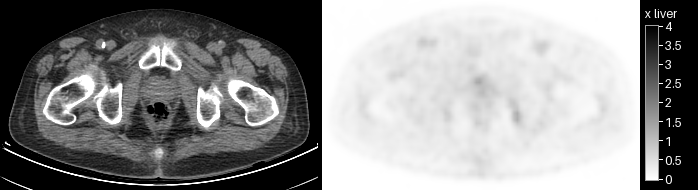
18F-FDG PET/CT, axial slice; CT on the left, PET in inverted gray scale on the right.
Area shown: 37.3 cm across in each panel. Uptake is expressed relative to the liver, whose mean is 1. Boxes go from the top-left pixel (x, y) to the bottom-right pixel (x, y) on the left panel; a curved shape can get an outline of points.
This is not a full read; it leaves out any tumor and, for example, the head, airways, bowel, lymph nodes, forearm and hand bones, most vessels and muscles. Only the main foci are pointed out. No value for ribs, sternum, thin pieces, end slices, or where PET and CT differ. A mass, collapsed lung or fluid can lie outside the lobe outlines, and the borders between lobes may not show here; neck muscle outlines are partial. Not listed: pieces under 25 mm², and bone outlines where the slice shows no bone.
The slice passes through the pelvis.
Structures:
Left femoral artery: (218, 41) to (225, 48)
Right femoral artery: (95, 39) to (104, 48)
Left femoral vein: (207, 42) to (217, 51)
Right femoral vein: (106, 41) to (115, 49)
Left gluteus maximus: (175, 128) to (274, 158); mean uptake 0.3 times the liver's
Right gluteus maximus: (43, 126) to (141, 160); mean uptake 0.3 times the liver's
Left iliopsoas: (232, 53) to (255, 79); mean uptake 0.3 times the liver's
Right iliopsoas: (68, 50) to (91, 68); mean uptake 0.4 times the liver's
Left ischium: (197, 88) to (220, 127); mean uptake 0.4 times the liver's
Left pubic body: (162, 41) to (181, 70); mean uptake 0.3 times the liver's
Right ischium: (95, 83) to (121, 124); mean uptake 0.5 times the liver's
Right pubic body: (139, 45) to (159, 69); mean uptake 0.5 times the liver's
Coccyx or lowest sacrum: (154, 149) to (162, 157)
Left femur: (228, 79) to (277, 125); mean uptake 0.2 times the liver's
Right femur: (43, 72) to (96, 124); mean uptake 0.2 times the liver's